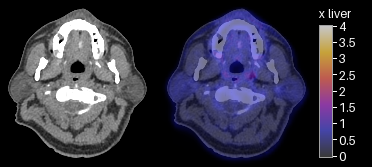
PET/CT with FDG, axial view; left: CT; right: fused PET/CT.
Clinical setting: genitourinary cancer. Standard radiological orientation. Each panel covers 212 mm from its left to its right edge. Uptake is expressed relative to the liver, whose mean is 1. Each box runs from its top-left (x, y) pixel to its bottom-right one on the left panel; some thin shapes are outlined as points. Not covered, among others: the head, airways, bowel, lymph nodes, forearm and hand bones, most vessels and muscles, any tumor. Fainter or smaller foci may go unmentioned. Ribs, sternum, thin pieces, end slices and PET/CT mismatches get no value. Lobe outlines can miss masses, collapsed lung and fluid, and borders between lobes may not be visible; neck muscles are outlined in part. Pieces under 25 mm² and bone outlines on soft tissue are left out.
Level of the upper cervical spine.
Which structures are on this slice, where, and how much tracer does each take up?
Cervical vertebrae (parts of two levels): (56, 87) to (68, 100) and (82, 88) to (105, 103) and (68, 89) to (81, 99) and (78, 110) to (87, 113); mean uptake 0.6 times the liver's